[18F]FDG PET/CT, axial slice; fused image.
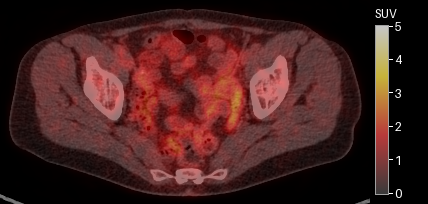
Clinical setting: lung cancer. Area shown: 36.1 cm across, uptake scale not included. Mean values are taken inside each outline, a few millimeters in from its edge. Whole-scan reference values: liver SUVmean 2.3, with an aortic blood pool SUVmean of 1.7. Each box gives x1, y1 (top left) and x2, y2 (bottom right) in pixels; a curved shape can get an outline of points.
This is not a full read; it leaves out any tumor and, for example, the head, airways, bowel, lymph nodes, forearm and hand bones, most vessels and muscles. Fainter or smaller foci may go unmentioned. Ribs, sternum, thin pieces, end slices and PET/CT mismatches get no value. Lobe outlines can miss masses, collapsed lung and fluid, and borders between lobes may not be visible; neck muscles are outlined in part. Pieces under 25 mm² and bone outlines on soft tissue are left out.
Pelvic level.
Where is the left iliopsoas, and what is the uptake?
At x1=245 y1=34 x2=296 y2=71; SUVmean about 0.7.
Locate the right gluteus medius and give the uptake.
At x1=33 y1=57 x2=76 y2=119 and x1=96 y1=124 x2=104 y2=130; SUVmean about 0.7.
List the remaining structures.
Right gluteus minimus: outline 65,57 72,63 76,82 95,106 96,113 77,105 60,83 60,63; SUVmean about 0.7
Sacrum: x1=151 y1=169 x2=226 y2=183; SUVmean about 0.9
Left gluteus minimus: outline 302,52 309,55 306,88 292,106 279,113 277,111 287,97 296,74 297,57; SUVmean about 0.6
Right gluteus maximus: outline 39,107 59,120 101,132 123,143 146,166 150,179 137,176 109,157 51,139 40,126; SUVmean about 0.6
Right external iliac or femoral artery: x1=114 y1=44 x2=124 y2=54
Left gluteus medius: x1=276 y1=52 x2=336 y2=128; SUVmean about 0.6
Right iliopsoas: x1=76 y1=37 x2=127 y2=77; SUVmean about 0.8
Right external iliac or femoral vein: x1=122 y1=52 x2=133 y2=68
Left gluteus maximus: outline 331,111 335,111 335,120 326,136 274,154 247,170 234,173 234,164 260,141 276,132 292,131; SUVmean about 0.5
Right ilium and acetabulum: x1=83 y1=57 x2=123 y2=119; SUVmean about 1.2
Left external iliac or femoral vein: x1=240 y1=49 x2=252 y2=63
Left external iliac or femoral artery: x1=251 y1=43 x2=259 y2=50
Left ilium and acetabulum: x1=250 y1=55 x2=287 y2=117; SUVmean about 1.2